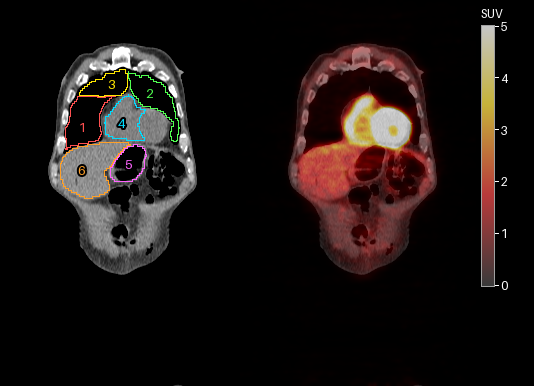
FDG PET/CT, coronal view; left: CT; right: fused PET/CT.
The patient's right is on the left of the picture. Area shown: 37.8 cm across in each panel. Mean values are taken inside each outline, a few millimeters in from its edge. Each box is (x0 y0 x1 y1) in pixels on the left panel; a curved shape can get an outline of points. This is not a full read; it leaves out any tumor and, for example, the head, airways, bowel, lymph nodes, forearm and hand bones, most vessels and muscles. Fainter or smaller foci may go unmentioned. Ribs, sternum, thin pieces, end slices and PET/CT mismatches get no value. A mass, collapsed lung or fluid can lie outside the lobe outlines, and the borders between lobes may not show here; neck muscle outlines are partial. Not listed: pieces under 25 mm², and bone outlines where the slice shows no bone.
The plane lies in the front part of the trunk.
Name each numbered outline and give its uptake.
1: right middle lobe, SUVmean 0.3
2: left upper lobe, SUVmean 0.3
3: right upper lobe, SUVmean 0.3
4: right ventricle, SUVmean 4.5
5: stomach, SUVmean 1.1
6: liver, SUVmean 2.0
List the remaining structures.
Myocardium: (138 109 167 141); above SUV 5, the top of the scale
Left ventricle: (146 118 158 138); SUVmean 4.2
Sternum: (110 47 129 70)
Right ribs: (77 75 86 85) and (68 92 75 102) and (62 111 68 123) and (58 137 63 143)
Left ribs: (154 73 167 81) and (168 86 175 96) and (176 105 182 117)